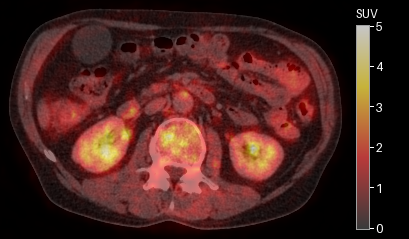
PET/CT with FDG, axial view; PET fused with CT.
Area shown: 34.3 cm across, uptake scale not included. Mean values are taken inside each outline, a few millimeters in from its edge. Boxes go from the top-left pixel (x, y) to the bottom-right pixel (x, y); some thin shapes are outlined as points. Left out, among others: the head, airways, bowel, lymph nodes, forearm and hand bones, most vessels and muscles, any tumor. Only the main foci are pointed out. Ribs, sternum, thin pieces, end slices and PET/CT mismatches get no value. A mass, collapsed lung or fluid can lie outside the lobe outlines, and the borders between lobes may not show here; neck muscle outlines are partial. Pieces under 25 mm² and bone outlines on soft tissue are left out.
The slice passes through the abdomen.
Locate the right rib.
At (44, 150) to (55, 160).
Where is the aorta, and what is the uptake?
At (173, 92) to (192, 112); mean SUV 1.4.
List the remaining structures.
Gallbladder: (74, 30) to (106, 62); mean SUV 0.3
Left psoas muscle: (207, 129) to (220, 174); mean SUV 1.4
IVC: (145, 98) to (164, 114)
Right kidney: (73, 116) to (127, 171); mean SUV 2.6
Right paraspinal muscles: (85, 178) to (166, 216); mean SUV 0.8
Vertebrae (parts of two levels): (138, 118) to (217, 192) and (154, 180) to (167, 188) and (182, 184) to (189, 191); mean SUV 2.3
Liver: (37, 100) to (49, 128)
Right psoas muscle: (133, 130) to (147, 165); mean SUV 0.9
Left kidney: (228, 132) to (283, 179); mean SUV 2.3
Pancreas: (142, 84) to (167, 95)
Left paraspinal muscles: (181, 189) to (252, 219); mean SUV 1.1
On PET there is increased uptake at (250, 144) to (256, 153), in or next to the left kidney (peak above the display maximum of SUV 5). Increased uptake in or close to the right kidney lies at (101, 145) to (109, 156); SUV up to 4.5 here.